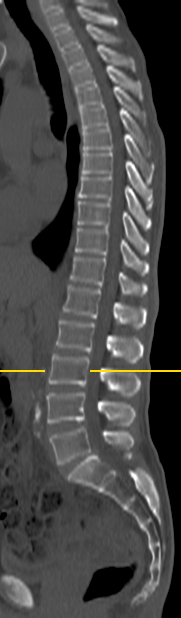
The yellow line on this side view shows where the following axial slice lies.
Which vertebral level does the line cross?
The line crosses the L3 vertebral body.
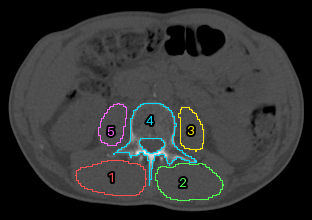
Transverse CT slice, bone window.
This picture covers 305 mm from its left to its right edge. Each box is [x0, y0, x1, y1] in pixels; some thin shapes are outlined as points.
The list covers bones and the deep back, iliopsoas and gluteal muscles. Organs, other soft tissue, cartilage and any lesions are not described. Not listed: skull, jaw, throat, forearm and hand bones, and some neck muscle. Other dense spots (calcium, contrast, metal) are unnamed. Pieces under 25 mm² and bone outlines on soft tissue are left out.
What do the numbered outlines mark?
1: right deep back muscles
2: left deep back muscles
3: left psoas
4: L3 vertebra
5: right psoas